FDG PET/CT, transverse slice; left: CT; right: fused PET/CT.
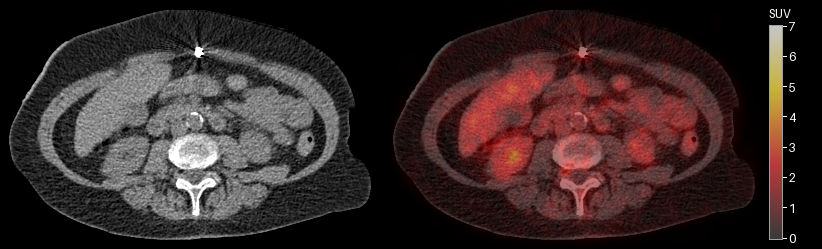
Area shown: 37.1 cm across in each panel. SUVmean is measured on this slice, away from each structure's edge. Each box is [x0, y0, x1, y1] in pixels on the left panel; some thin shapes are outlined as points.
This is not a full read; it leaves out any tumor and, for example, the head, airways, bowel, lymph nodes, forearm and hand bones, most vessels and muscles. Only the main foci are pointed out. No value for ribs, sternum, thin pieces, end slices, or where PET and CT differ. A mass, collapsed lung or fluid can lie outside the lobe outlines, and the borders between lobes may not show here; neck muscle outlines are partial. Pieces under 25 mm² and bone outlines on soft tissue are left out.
The slice passes through the abdomen.
Anatomy and uptake:
Gallbladder: [127, 103, 148, 125]; mean SUV 1.3, below the liver
Left kidney: [240, 130, 271, 162]; mean SUV 2.0, similar to the liver
Right kidney: [103, 136, 148, 176]; mean SUV 2.5, above the liver
Liver: [73, 63, 171, 156]; mean SUV 2.1
Pancreas: [169, 104, 182, 109]
Stomach with its contents: [169, 75, 219, 94]; mean SUV 1.4, below the liver
Aorta: [186, 112, 202, 128]; mean SUV 1.5, below the liver
IVC: [170, 120, 186, 134]
Left paraspinal muscles: [203, 180, 263, 219]; mean SUV 0.8
Right paraspinal muscles: [126, 186, 189, 217]; mean SUV 0.8
Left psoas muscle: [220, 136, 245, 168]; mean SUV 0.9
Right psoas muscle: [146, 141, 166, 172]; mean SUV 0.7
Vertebrae (parts of two levels): [169, 138, 216, 168] and [209, 173, 219, 180] and outline 207,178 211,178 216,185 207,186 202,190 197,200 199,211 193,214 192,197 186,189 178,188 177,181 183,180 192,186 197,186